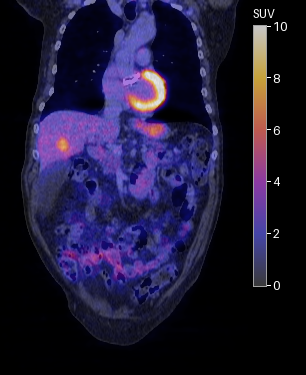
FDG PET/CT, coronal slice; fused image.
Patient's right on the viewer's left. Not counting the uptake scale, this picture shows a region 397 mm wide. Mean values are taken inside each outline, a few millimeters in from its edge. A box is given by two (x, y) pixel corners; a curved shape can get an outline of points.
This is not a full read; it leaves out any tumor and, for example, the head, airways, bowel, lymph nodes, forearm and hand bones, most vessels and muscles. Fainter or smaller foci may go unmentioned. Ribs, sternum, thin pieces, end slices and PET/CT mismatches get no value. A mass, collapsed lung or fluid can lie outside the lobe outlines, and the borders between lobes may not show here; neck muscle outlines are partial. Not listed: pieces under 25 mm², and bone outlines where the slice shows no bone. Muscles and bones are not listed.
The plane lies in the middle of the trunk.
| Structure | Location | Uptake |
|---|---|---|
| gallbladder | (38, 159)-(70, 198) | mean SUV 1.2 |
| liver | (38, 111)-(119, 170) | mean SUV 3.0 |
| lower lobe of the left lung | (148, 105)-(211, 130) | mean SUV 0.2 |
| lower lobe of the right lung | outline (62, 97) (70, 97) (71, 99) (77, 99) (78, 101) (86, 101) (87, 103) (95, 103) (96, 101) (102, 101) (103, 99) (103, 102) (102, 103) (102, 106) (101, 106) (100, 108) (98, 109) (98, 110) (95, 111) (94, 113) (89, 113) (88, 111) (82, 111) (81, 110) (73, 110) (72, 108) (69, 108) (68, 106) (59, 106) (58, 108) (55, 108) (54, 110) (51, 110) (50, 111) (48, 111) (47, 113) (45, 114) (44, 117) (42, 117) (41, 119) (40, 119) (40, 118) (42, 117) (42, 112) (47, 112) (48, 111) (50, 111) (54, 103) (55, 103) (56, 101) (58, 101) (59, 99) (61, 99) | mean SUV 0.7 |
| middle lobe of the right lung | (42, 62)-(105, 111) | mean SUV 0.6 |
| upper lobe of the left lung | (153, 2)-(202, 115) | mean SUV 0.5 |
| upper lobe of the right lung | (57, 0)-(121, 66) | mean SUV 0.5 |
| pancreas | (101, 150)-(119, 173) and (145, 141)-(166, 151) | mean SUV 2.5 |
| stomach with its contents | (133, 124)-(169, 140) | mean SUV 4.3 |
| heart muscle | outline (147, 73) (155, 73) (163, 79) (166, 86) (166, 98) (157, 110) (143, 115) (133, 110) (130, 104) (130, 97) (132, 96) (132, 100) (136, 105) (150, 107) (161, 93) (158, 82) (146, 76) | mean SUV 8.9 |
| right atrium | (100, 67)-(128, 106) | mean SUV 2.4 |
| left ventricle | (132, 77)-(160, 106) | mean SUV 4.5 |
| aorta | (116, 21)-(155, 78) | mean SUV 1.9 |
| IVC | (104, 101)-(121, 126) | mean SUV 2.1 |
| portal or splenic vein | (104, 144)-(121, 155) and (141, 146)-(147, 151) and (87, 137)-(94, 141) | mean SUV 2.5 |
| pulmonary artery | (134, 49)-(149, 65) | mean SUV 2.1 |
There is increased uptake outside the named organs at (69, 253)-(74, 256), (98, 253)-(102, 256) and (117, 264)-(119, 269) (highest among them: SUV up to 4.9 here). Uptake is also increased at (56, 137)-(69, 155) (SUV up to 7.4 here).